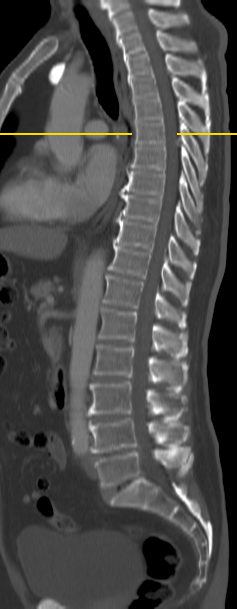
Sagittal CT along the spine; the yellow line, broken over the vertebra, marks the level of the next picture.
The slice is at T6.
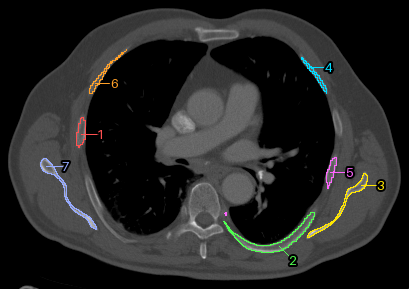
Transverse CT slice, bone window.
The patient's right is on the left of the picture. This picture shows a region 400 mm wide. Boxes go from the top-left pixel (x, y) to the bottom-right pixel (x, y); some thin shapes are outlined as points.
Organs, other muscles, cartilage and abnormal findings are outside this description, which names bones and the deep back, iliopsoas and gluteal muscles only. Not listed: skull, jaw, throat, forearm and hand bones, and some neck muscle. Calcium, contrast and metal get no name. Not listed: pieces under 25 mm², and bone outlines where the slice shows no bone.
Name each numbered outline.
1: right rib 5
2: left rib 7
3: left scapula
4: left rib 4
5: left rib 6
6: right rib 4
7: right scapula
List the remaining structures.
Part of T5: (200, 242) to (205, 257)
T6: (167, 183) to (223, 239)
Left rib 5: (334, 111) to (342, 134)
Right rib 6: outline (86, 177) (91, 180) (97, 199) (102, 206) (103, 219) (106, 224) (116, 234) (134, 241) (121, 241) (106, 227) (90, 200) and (181, 210) to (185, 217)
Sternum: (199, 28) to (238, 41)
Left paraspinal muscles: (209, 237) to (243, 259)
Right paraspinal muscles: (161, 234) to (197, 256)